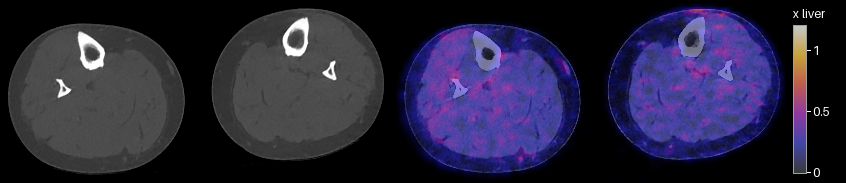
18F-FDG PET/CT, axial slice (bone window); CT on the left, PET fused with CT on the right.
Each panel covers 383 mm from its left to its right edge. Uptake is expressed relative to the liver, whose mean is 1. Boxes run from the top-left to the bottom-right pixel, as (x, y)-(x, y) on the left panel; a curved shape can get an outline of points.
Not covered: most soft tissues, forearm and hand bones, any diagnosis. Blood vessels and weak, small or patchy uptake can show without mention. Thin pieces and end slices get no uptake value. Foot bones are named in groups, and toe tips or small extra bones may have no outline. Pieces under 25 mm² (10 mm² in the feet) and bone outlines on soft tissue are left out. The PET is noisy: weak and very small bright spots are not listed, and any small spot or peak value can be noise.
The slice passes through the lower legs.
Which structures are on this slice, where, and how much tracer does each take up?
Structures:
Left fibula: (323, 60)-(337, 81)
Right fibula: (57, 79)-(70, 98)
Left tibia: (283, 17)-(309, 56); about 0.1 x liver
Right tibia: (77, 31)-(105, 70); about 0.1 x liver